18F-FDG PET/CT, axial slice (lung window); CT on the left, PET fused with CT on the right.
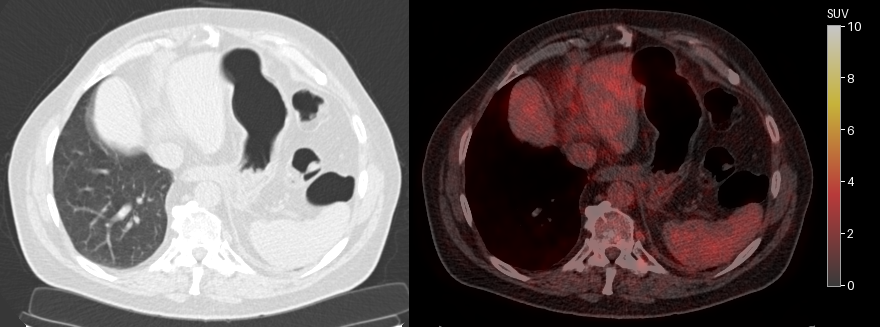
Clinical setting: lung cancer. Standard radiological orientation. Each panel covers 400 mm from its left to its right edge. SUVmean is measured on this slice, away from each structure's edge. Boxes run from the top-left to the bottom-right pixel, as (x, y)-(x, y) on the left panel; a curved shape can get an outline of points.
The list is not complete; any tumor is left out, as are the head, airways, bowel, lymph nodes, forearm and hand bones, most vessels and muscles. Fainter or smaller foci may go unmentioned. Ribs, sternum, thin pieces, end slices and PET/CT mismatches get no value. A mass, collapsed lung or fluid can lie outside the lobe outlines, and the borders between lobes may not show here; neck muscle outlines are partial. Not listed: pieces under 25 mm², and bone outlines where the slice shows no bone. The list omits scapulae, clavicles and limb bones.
Lower chest and upper abdomen.
Structures:
Liver: (167, 52)-(225, 153) and (96, 78)-(141, 145); mean SUV 1.9
Lower lobe of the right lung: (53, 117)-(172, 268); mean SUV 0.3
Middle lobe of the right lung: (61, 83)-(97, 134)
Spleen: (249, 203)-(349, 268); mean SUV 1.9
Stomach with its contents: (218, 46)-(292, 208); mean SUV 0.4
Aorta: (195, 181)-(220, 207); mean SUV 1.6
IVC: (153, 143)-(183, 168); mean SUV 1.5
Left paraspinal muscles: (202, 272)-(265, 299); mean SUV 0.8
Right paraspinal muscles: (136, 271)-(191, 293); mean SUV 0.9
Vertebrae (parts of two levels): (173, 205)-(232, 275) and (167, 265)-(173, 270) and (191, 268)-(202, 293); mean SUV 1.4
Right ribs: (84, 66)-(109, 90) and (47, 129)-(57, 164) and (47, 195)-(58, 227) and (149, 240)-(178, 270) and (78, 258)-(115, 281)
Left ribs: (316, 71)-(325, 84) and (353, 117)-(365, 142) and (358, 172)-(366, 197) and (301, 240)-(346, 276) and outline (223, 242) (254, 274) (235, 269) (233, 264) (220, 252)